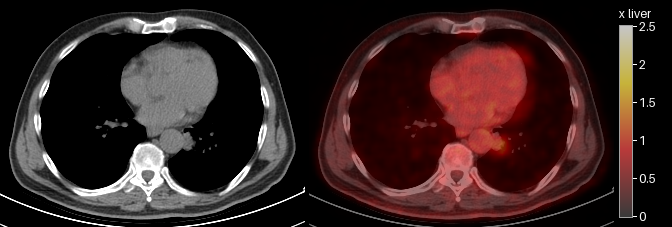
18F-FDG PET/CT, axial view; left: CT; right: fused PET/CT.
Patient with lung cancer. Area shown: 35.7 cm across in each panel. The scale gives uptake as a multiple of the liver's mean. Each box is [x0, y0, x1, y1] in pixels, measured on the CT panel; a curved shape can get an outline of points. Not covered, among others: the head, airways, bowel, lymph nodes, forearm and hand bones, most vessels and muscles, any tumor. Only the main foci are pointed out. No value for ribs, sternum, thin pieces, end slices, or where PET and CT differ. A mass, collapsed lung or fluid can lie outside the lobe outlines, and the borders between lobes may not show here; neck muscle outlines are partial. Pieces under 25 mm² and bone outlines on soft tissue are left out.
Thoracic level.
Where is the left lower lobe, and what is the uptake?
At [169, 104, 262, 190]; mean uptake 0.3 times the liver's.
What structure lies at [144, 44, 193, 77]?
Right ventricle, mean uptake 0.7 times the liver's.
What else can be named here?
Right deep back muscles: [108, 189, 144, 206]; mean uptake 0.4 times the liver's
Left upper lobe: outline 187,29 207,29 221,33 244,51 257,73 262,107 241,103 223,107 226,102 226,86 219,85 221,70 227,63 223,59 225,57 218,48 207,47 194,39 173,37; mean uptake 0.2 times the liver's
Right ribs: [59, 45, 74, 58] and [39, 81, 48, 98] and [35, 115, 40, 134] and [43, 154, 58, 177] and outline 131,165 134,168 134,174 117,190 96,195 81,195 74,191 76,189 99,190 110,186 124,176
Left ribs: [240, 43, 255, 61] and [261, 87, 268, 107] and [257, 125, 265, 149] and [220, 166, 249, 194] and [162, 167, 190, 193]
Sternum: [142, 21, 167, 33]
Left ventricle: [164, 61, 210, 108]; mean uptake 0.8 times the liver's
Right middle lobe: [50, 33, 165, 100]; mean uptake 0.2 times the liver's
Left deep back muscles: [153, 189, 189, 206]; mean uptake 0.4 times the liver's
Aorta: [159, 128, 184, 153]; mean uptake 0.9 times the liver's
Left atrium: [138, 95, 190, 127]; mean uptake 0.8 times the liver's
Vertebrae (parts of two levels): [124, 144, 162, 191] and [135, 182, 160, 195]
Myocardium: outline 194,50 209,53 216,63 219,75 214,100 207,109 197,114 192,109 206,97 211,85 207,65 199,60 186,76 169,77; mean uptake 0.7 times the liver's
Right lower lobe: [40, 85, 145, 187]; mean uptake 0.3 times the liver's
Right atrium: [120, 60, 151, 105]; mean uptake 0.8 times the liver's